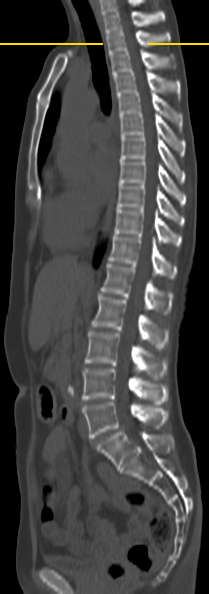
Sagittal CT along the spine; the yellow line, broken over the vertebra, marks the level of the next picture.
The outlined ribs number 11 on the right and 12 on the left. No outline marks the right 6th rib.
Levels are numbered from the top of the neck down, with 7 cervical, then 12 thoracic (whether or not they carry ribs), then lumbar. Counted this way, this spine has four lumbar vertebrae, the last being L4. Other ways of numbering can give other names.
Level: T2.
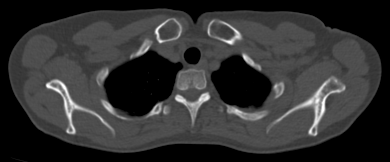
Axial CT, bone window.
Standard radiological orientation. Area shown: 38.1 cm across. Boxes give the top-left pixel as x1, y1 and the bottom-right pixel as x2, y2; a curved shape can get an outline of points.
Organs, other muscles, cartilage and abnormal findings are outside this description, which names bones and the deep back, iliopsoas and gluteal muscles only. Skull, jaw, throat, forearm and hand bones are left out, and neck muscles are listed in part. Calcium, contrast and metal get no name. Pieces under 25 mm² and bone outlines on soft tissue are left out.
Labeled structures:
T2: x1=177 y1=68 x2=205 y2=89 and outline 206,93 210,98 197,108 192,126 191,113 185,104 175,100 175,96 182,96 187,101 193,102
Part of T3: x1=163 y1=105 x2=170 y2=113
Left clavicle: x1=207 y1=21 x2=243 y2=44
Right clavicle: x1=153 y1=18 x2=182 y2=43
Left scapula: outline 330,76 340,79 344,89 326,98 325,112 315,135 308,134 313,120 313,113 308,108 292,112 274,123
Right scapula: outline 54,78 61,80 75,101 98,114 112,130 96,116 77,111 72,116 75,133 68,133 62,98 46,87 46,83
Left paraspinal muscles: x1=198 y1=105 x2=225 y2=129
Right paraspinal muscles: x1=161 y1=105 x2=188 y2=129
Right ribs: x1=132 y1=39 x2=151 y2=57 and x1=97 y1=68 x2=108 y2=86 and x1=101 y1=101 x2=131 y2=120 and x1=144 y1=103 x2=163 y2=118
Left ribs: x1=243 y1=54 x2=260 y2=70 and x1=274 y1=82 x2=283 y2=98 and x1=226 y1=106 x2=266 y2=120